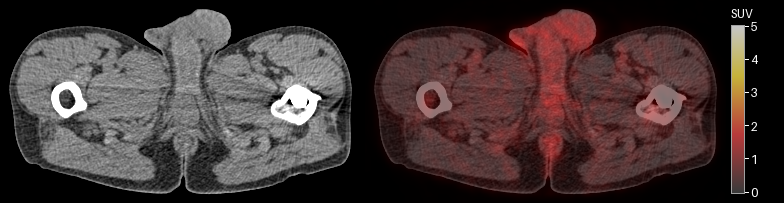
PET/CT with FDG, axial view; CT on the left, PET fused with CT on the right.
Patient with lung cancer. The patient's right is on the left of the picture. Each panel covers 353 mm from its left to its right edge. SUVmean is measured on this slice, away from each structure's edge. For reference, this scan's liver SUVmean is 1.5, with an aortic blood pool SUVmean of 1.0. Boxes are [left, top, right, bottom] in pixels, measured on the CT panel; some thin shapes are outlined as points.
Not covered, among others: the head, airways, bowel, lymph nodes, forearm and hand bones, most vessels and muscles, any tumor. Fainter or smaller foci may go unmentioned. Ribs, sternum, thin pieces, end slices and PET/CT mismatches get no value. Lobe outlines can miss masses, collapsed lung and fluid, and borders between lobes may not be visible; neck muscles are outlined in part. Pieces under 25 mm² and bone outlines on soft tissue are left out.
Level of the upper thighs, below the pelvic bones.
| Structure | Location | Uptake |
|---|---|---|
| left gluteus maximus | [217, 130, 333, 181] | SUVmean 0.4 |
| right gluteus maximus | [45, 128, 151, 177] | SUVmean 0.4 |
| left femur | [271, 84, 319, 124] | SUVmean 0.6 |
| right femur | [51, 81, 87, 117] | SUVmean 0.6 |